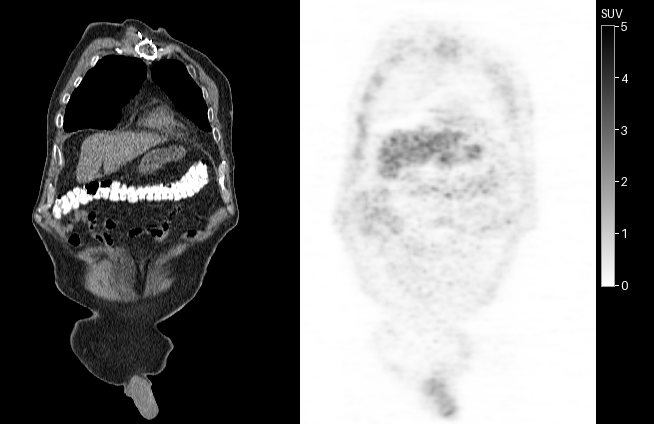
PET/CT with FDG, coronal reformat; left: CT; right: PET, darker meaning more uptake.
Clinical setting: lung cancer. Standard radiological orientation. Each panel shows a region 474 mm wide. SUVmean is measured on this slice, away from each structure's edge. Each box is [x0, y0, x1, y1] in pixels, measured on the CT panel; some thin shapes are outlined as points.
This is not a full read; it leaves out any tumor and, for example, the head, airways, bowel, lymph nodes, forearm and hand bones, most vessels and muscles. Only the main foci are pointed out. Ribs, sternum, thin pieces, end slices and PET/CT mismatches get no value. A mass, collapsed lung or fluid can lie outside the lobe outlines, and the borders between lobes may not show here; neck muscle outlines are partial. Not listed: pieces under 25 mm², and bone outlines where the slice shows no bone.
The plane lies in the front part of the trunk.
Liver, [76, 133, 166, 181], SUVmean 1.8. Right middle lobe [63, 90, 124, 130]: SUVmean 0.2. Left upper lobe [151, 60, 210, 130]: SUVmean 0.2. Right upper lobe, [76, 56, 145, 104], SUVmean 0.3. Stomach [139, 144, 185, 173]: SUVmean 1.4. The right ventricle is at [144, 107, 180, 132], SUVmean 0.7. Sternum: [135, 34, 156, 59]. The right ribs are at [92, 56, 97, 65] and [73, 77, 80, 85] and [62, 94, 69, 102] and [57, 114, 61, 127] and [54, 144, 60, 162]. Left ribs at [202, 88, 206, 98] and [208, 109, 211, 119] and [212, 129, 219, 140].